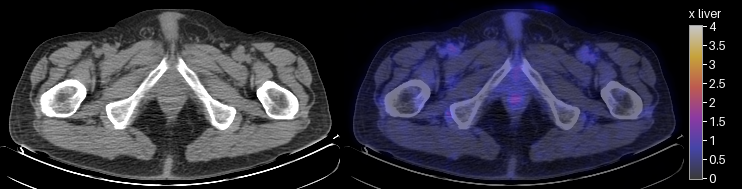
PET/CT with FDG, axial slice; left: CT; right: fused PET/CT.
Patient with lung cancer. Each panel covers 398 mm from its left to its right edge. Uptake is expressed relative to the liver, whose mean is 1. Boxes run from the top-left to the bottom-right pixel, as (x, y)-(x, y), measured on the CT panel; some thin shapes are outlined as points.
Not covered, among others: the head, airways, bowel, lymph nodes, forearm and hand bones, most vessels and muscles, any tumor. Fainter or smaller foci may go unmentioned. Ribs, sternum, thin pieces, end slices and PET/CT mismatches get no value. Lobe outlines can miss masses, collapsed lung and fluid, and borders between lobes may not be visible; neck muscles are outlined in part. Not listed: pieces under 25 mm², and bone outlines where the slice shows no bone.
The slice passes through the pelvis.
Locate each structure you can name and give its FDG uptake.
Left gluteus maximus, (188, 124)-(300, 161), mean uptake 0.3 times the liver's. Right gluteus maximus (38, 120)-(153, 158): mean uptake 0.3 times the liver's. Left iliopsoas (253, 62)-(270, 81): mean uptake 0.4 times the liver's. Right iliopsoas, (73, 59)-(92, 80), mean uptake 0.5 times the liver's. The left ischium and pubic bone are at outline (179, 58) (194, 73) (212, 99) (235, 110) (233, 119) (225, 129) (212, 124) (207, 109) (177, 69), mean uptake 0.3 times the liver's. Right ischium and pubic bone outline (163, 59) (167, 64) (166, 69) (138, 100) (124, 127) (116, 128) (108, 117) (106, 106) (130, 97): mean uptake 0.3 times the liver's. The left femur is at (257, 81)-(298, 119), mean uptake 0.2 times the liver's. The right femur is at (40, 79)-(86, 117), mean uptake 0.3 times the liver's.